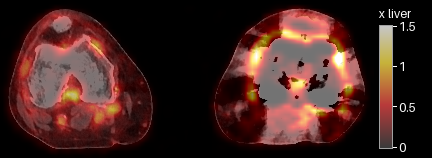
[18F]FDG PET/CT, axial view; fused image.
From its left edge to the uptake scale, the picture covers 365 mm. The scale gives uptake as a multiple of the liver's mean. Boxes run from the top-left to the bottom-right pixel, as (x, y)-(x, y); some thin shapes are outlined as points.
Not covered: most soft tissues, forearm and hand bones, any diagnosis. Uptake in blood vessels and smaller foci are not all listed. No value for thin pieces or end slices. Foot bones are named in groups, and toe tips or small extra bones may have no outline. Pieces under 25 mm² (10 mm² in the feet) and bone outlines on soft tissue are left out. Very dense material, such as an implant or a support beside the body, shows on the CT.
At or near the knees.
Left femur, (242, 23)-(357, 112), mean uptake 0.1 times the liver's away from the foci. The right femur is at (27, 35)-(115, 106), mean uptake 0.1 times the liver's. Left patella (290, 16)-(329, 31): mean uptake 0.4 times the liver's. Right patella: (50, 15)-(71, 31).
Focal uptake at the edge of the left femur, at (331, 39)-(344, 75): peak above 1.5 times the liver's mean, the top of the scale. A focus of increased uptake lies at the edge of the left femur, at (250, 35)-(271, 68); peak above 1.5 times the liver's mean, the top of the scale. A focus of increased uptake lies in the left femur, at (273, 29)-(309, 41); peak uptake 1.3 times the liver's mean. Focal uptake in the left knee region, next to the left femur, at (248, 88)-(255, 100): peak uptake 1.3 times the liver's mean. Focal uptake in the left femur, at (292, 79)-(305, 89): peak uptake 1.2 times the liver's mean. A focus of increased uptake lies in the left knee region, next to the left femur, at (344, 85)-(352, 94); peak uptake 1.2 times the liver's mean. Blood vessels and other physiologic uptake can look like this, as can disease.